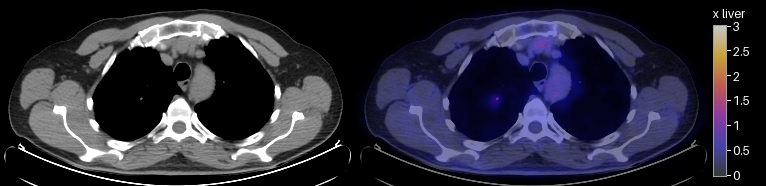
18F-FDG PET/CT, axial view; CT on the left, PET fused with CT on the right.
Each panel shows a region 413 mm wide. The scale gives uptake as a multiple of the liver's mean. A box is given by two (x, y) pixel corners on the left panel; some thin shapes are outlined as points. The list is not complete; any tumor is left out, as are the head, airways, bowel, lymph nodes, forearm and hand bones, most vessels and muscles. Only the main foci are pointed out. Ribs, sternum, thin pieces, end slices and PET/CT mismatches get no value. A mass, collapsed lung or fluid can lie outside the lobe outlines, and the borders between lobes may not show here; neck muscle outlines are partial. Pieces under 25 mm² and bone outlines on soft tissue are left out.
Thoracic level.
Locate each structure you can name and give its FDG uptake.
On this slice:
- Left lower lobe: (195, 108)-(266, 138); mean uptake 0.2 times the liver's
- Left upper lobe: (196, 38)-(273, 119); mean uptake 0.2 times the liver's
- Right upper lobe: (94, 48)-(180, 140); mean uptake 0.2 times the liver's
- Aorta: (200, 74)-(209, 87) and (194, 84)-(198, 94)
- Left deep back muscles: (182, 139)-(207, 156); mean uptake 0.3 times the liver's
- Right deep back muscles: (149, 139)-(174, 155); mean uptake 0.3 times the liver's
- Right clavicle: (160, 43)-(164, 48)
- Left scapula: outline (294, 112) (300, 112) (303, 117) (274, 146) (266, 166) (262, 158) (254, 152) (245, 151) (232, 156) (241, 146) (261, 147) (284, 134) (291, 125)
- Right scapula: outline (55, 105) (65, 107) (69, 129) (85, 143) (101, 150) (117, 148) (122, 156) (114, 153) (98, 154) (85, 166) (75, 138) (54, 111); mean uptake 0.3 times the liver's
- Sternum: (155, 20)-(201, 39)
- Vertebrae (parts of two levels): (168, 99)-(190, 113) and outline (169, 112) (175, 117) (188, 116) (191, 128) (202, 135) (205, 141) (201, 142) (187, 135) (179, 140) (166, 136) (154, 142) (153, 136) (167, 127)
- Right ribs: (129, 43)-(133, 49) and (102, 55)-(115, 75) and (87, 99)-(92, 110) and (155, 114)-(166, 129) and (90, 121)-(98, 131) and (108, 141)-(132, 150)
- Left ribs: (215, 30)-(225, 38) and (240, 38)-(257, 57) and (275, 86)-(279, 98) and (271, 110)-(278, 122) and (191, 113)-(214, 138) and (241, 133)-(262, 145)